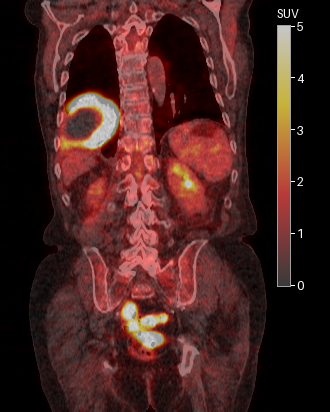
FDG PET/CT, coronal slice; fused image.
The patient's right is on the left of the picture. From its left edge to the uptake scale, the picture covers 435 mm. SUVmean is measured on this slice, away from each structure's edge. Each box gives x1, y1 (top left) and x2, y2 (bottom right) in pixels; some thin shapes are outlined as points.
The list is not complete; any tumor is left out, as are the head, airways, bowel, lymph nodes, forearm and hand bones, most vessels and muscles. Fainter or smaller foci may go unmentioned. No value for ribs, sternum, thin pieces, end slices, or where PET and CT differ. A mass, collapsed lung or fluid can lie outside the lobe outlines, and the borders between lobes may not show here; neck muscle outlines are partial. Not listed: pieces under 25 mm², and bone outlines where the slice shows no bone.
The plane lies in the back part of the trunk.
| Structure | Location | Uptake |
|---|---|---|
| left kidney | x1=167 y1=159 x2=207 y2=214 | SUVmean about 2.5 |
| right kidney | x1=83 y1=178 x2=105 y2=207 | SUVmean about 2.1 |
| liver | x1=61 y1=152 x2=96 y2=184 | SUVmean about 1.4 |
| left lower lobe | x1=149 y1=36 x2=221 y2=134 and x1=156 y1=137 x2=159 y2=145 and x1=156 y1=148 x2=159 y2=153 | SUVmean about 0.4 |
| right lower lobe | x1=67 y1=47 x2=118 y2=100 and x1=101 y1=142 x2=114 y2=156 | SUVmean about 0.3 |
| left upper lobe | x1=151 y1=15 x2=209 y2=81 | SUVmean about 0.3 |
| right upper lobe | x1=69 y1=26 x2=111 y2=72 | SUVmean about 0.4 |
| spleen | x1=168 y1=124 x2=232 y2=181 | SUVmean about 1.7 |
| aorta | x1=147 y1=54 x2=165 y2=106 | SUVmean about 1.1 |
| left deep back muscles | x1=137 y1=0 x2=153 y2=14 | SUVmean about 0.9 |
| right deep back muscles | x1=110 y1=0 x2=129 y2=21 and x1=106 y1=225 x2=127 y2=252 | SUVmean about 0.7 |
| left gluteus maximus | outline 241,309 245,313 246,324 243,355 242,359 237,363 231,389 225,400 218,402 208,389 208,369 212,358 218,358 219,356 221,358 231,358 236,353 240,345 237,331 240,325 | SUVmean about 0.6 |
| right gluteus maximus | x1=46 y1=287 x2=100 y2=409 | SUVmean about 0.5 |
| left gluteus medius | x1=198 y1=247 x2=233 y2=314 | SUVmean about 0.7 |
| right gluteus medius | x1=72 y1=255 x2=90 y2=304 | SUVmean about 0.7 |
| left ilium | x1=177 y1=238 x2=207 y2=306 | SUVmean about 1.3 |
| left hip bone | x1=177 y1=333 x2=198 y2=375 | SUVmean about 0.7 |
| right ilium | x1=81 y1=247 x2=109 y2=312 | SUVmean about 1.2 |
| right ischium | x1=103 y1=360 x2=115 y2=372 | - |
| sacrum | x1=149 y1=258 x2=178 y2=302 and x1=108 y1=268 x2=134 y2=308 and x1=131 y1=285 x2=153 y2=297 | SUVmean about 1.3 |
| left scapula | outline 202,0 207,2 220,0 218,20 221,36 233,62 235,73 234,91 230,98 226,95 228,77 223,61 218,22 210,9 202,3 | SUVmean about 1.0 |
| right scapula | outline 43,0 47,0 49,8 56,21 67,22 71,21 72,19 74,21 79,17 77,21 78,23 76,25 74,23 73,25 67,25 64,28 60,40 58,41 56,49 58,59 56,60 54,69 55,81 57,84 56,89 54,89 53,83 53,62 56,43 59,38 60,32 56,22 51,20 48,16 48,13 43,8 | SUVmean about 0.9 |
| vertebrae (parts of 16 levels) | x1=130 y1=2 x2=136 y2=12 and x1=124 y1=9 x2=153 y2=25 and x1=112 y1=11 x2=118 y2=20 and x1=116 y1=26 x2=129 y2=35 and x1=136 y1=26 x2=144 y2=35 and x1=119 y1=39 x2=143 y2=57 and x1=119 y1=56 x2=143 y2=72 and x1=121 y1=71 x2=146 y2=85 and x1=122 y1=86 x2=148 y2=100 and x1=123 y1=101 x2=149 y2=117 and x1=124 y1=118 x2=150 y2=134 and x1=121 y1=137 x2=152 y2=153 and x1=122 y1=155 x2=129 y2=169 and x1=144 y1=155 x2=152 y2=169 and x1=116 y1=174 x2=136 y2=203 and x1=142 y1=174 x2=157 y2=203 and x1=124 y1=191 x2=129 y2=207 and outline 149,191 156,199 162,197 162,205 151,203 149,206 149,224 145,222 140,212 139,222 137,226 133,226 131,213 139,200 145,208 149,205 and x1=108 y1=202 x2=115 y2=209 and x1=151 y1=210 x2=169 y2=227 and x1=127 y1=215 x2=131 y2=224 and x1=130 y1=221 x2=153 y2=244 and x1=153 y1=232 x2=158 y2=242 and x1=126 y1=234 x2=129 y2=237 and x1=125 y1=238 x2=153 y2=261 and outline 154,249 157,251 158,259 154,260 153,267 150,269 142,267 139,261 129,269 122,269 123,262 132,260 135,257 141,257 144,262 148,262 and x1=120 y1=251 x2=123 y2=259 | SUVmean about 1.3 |
| right ribs | x1=105 y1=26 x2=115 y2=33 and x1=71 y1=32 x2=86 y2=44 and x1=113 y1=37 x2=119 y2=48 and x1=64 y1=52 x2=72 y2=65 and x1=116 y1=54 x2=119 y2=63 and x1=61 y1=71 x2=67 y2=85 and x1=59 y1=92 x2=64 y2=106 and x1=57 y1=112 x2=62 y2=126 and x1=120 y1=118 x2=122 y2=124 and x1=54 y1=137 x2=58 y2=151 and x1=117 y1=140 x2=120 y2=145 and x1=116 y1=163 x2=118 y2=168 and x1=54 y1=165 x2=59 y2=177 and x1=62 y1=195 x2=68 y2=205 | - |
| left ribs | x1=154 y1=13 x2=162 y2=20 and x1=184 y1=17 x2=198 y2=29 and x1=145 y1=26 x2=151 y2=35 and x1=200 y1=37 x2=207 y2=51 and x1=143 y1=37 x2=146 y2=48 and x1=207 y1=58 x2=212 y2=68 and x1=210 y1=75 x2=216 y2=87 and x1=215 y1=94 x2=223 y2=106 and x1=222 y1=112 x2=229 y2=128 and x1=231 y1=140 x2=235 y2=153 and x1=155 y1=161 x2=158 y2=166 and x1=232 y1=170 x2=237 y2=181 and x1=224 y1=197 x2=230 y2=207 | - |
Increased uptake in or close to the left kidney lies at x1=184 y1=180 x2=191 y2=186; peak over SUV 5, where the scale ends.
Increased uptake in the chest, right of the midline, next to the right lower lobe covers x1=65 y1=92 x2=119 y2=147 (peak over SUV 5, where the scale ends).
There is also increased uptake at x1=122 y1=303 x2=162 y2=347 and x1=140 y1=315 x2=166 y2=325 (highest among them: peak over SUV 5, where the scale ends).